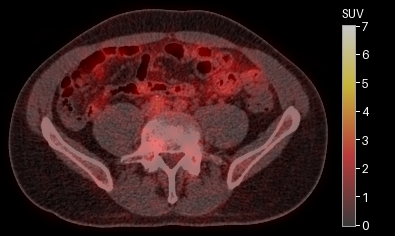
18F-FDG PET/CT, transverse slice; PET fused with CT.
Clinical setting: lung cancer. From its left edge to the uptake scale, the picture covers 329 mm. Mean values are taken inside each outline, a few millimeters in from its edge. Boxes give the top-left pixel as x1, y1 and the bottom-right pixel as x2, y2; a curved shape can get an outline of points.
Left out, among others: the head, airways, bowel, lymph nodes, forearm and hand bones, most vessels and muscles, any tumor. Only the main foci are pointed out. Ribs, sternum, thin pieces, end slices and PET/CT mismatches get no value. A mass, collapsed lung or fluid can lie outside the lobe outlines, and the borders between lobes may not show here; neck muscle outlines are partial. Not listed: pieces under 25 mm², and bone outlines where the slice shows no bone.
Level of the iliac crests.
Left common iliac artery at x1=173 y1=98 x2=186 y2=109. Right common iliac artery at x1=154 y1=95 x2=163 y2=104. The left deep back muscles are at x1=179 y1=174 x2=225 y2=213, SUVmean about 0.6. The right deep back muscles are at x1=116 y1=170 x2=166 y2=213, SUVmean about 0.7. Left gluteus medius at outline 283,140 288,142 280,157 262,171 250,174 250,170. Right gluteus medius at outline 56,152 74,161 86,172 88,177 79,176 62,165 56,159. The left psoas is at x1=198 y1=104 x2=245 y2=145, SUVmean about 0.6. Left iliacus: x1=263 y1=120 x2=275 y2=136 and x1=239 y1=143 x2=254 y2=152. Right psoas, x1=93 y1=104 x2=143 y2=152, SUVmean about 0.7. Right iliacus at x1=65 y1=137 x2=92 y2=154. The left ilium is at outline 289,106 298,112 297,126 256,160 237,185 229,188 227,174 230,164 263,146, SUVmean about 1.1. The right ilium is at outline 42,117 48,117 65,143 108,169 111,191 101,188 88,171 47,142 41,131, SUVmean about 1.0. Vertebra, outline 155,120 197,130 201,149 206,155 215,155 221,160 216,163 202,157 197,174 188,163 179,165 174,174 177,197 174,202 169,202 169,175 165,169 157,163 146,168 141,162 121,162 122,157 141,146 142,130, SUVmean about 1.6.